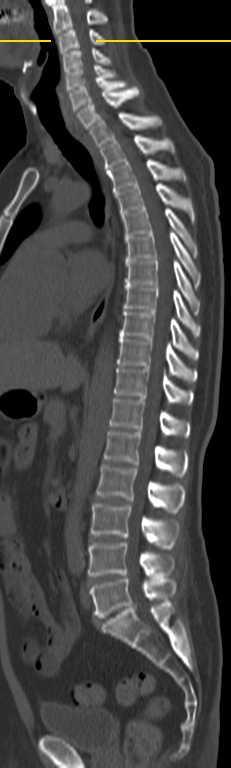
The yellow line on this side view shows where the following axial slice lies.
The line crosses the C3 vertebral body.
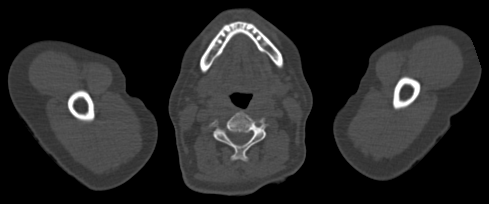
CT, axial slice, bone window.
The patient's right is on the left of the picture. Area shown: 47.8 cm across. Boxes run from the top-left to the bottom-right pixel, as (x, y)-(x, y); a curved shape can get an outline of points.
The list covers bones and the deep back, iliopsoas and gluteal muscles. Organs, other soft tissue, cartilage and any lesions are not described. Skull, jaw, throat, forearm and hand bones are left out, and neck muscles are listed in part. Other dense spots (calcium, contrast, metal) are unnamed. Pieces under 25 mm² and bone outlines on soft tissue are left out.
The C3 vertebra is at outline (237, 112) (243, 112) (254, 121) (263, 118) (263, 122) (268, 124) (263, 129) (265, 136) (245, 151) (247, 160) (231, 159) (234, 147) (215, 139) (217, 127) (209, 125) (216, 120) (228, 139) (242, 146) (254, 132) (229, 130) (226, 123). The left humerus is at (392, 76)-(420, 110). Right humerus: (68, 90)-(94, 122).